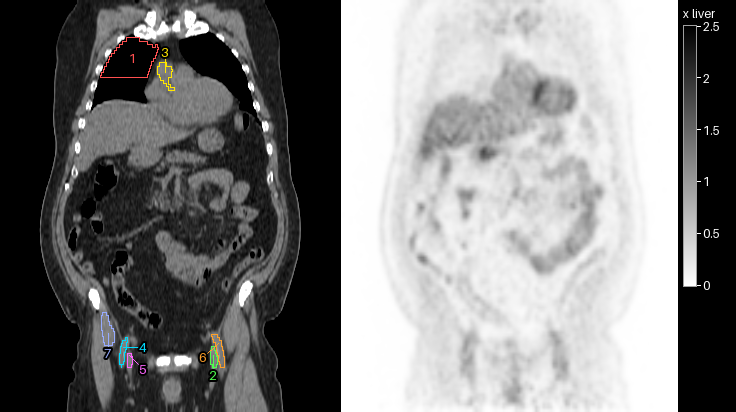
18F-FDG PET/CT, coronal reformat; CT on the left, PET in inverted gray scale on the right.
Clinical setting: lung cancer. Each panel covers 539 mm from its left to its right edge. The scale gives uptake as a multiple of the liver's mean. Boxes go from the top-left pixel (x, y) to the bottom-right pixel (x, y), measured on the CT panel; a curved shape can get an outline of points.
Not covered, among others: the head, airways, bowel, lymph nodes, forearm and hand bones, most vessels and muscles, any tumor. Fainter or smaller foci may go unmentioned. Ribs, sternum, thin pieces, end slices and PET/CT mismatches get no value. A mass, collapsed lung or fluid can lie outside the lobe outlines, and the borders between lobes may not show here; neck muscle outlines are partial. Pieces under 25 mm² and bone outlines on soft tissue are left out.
The plane lies in the front part of the trunk.
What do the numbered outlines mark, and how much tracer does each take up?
1: right upper lobe, mean uptake 0.2 times the liver's
2: left femoral vein
3: aorta
4: right external iliac or femoral artery
5: right femoral vein
6: left external iliac or femoral artery
7: right iliopsoas
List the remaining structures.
Liver: (80, 100) to (191, 171); mean uptake on this slice 0.9 times the whole liver's mean
Right middle lobe: (94, 78) to (146, 102); mean uptake 0.3 times the liver's
Left upper lobe: (180, 34) to (254, 114); mean uptake 0.2 times the liver's
Pancreas: (157, 150) to (205, 171) and (153, 190) to (167, 205); mean uptake 0.5 times the liver's
Stomach: (198, 128) to (223, 152) and (131, 150) to (162, 164); mean uptake 0.8 times the liver's
Myocardium: (183, 78) to (233, 124); mean uptake 1.0 times the liver's
Right atrium: (145, 78) to (172, 118); mean uptake 0.8 times the liver's
Left ventricle: (194, 84) to (226, 114); mean uptake 1.0 times the liver's
Right ventricle: (169, 97) to (194, 127); mean uptake 0.7 times the liver's
Portal and splenic vein: (169, 169) to (180, 171)
Junction of the right ventricular outflow tract and the main pulmonary artery: (176, 66) to (193, 86); mean uptake 0.7 times the liver's
Left iliopsoas: (223, 290) to (240, 352); mean uptake 0.3 times the liver's
Left ilium: (239, 281) to (251, 305)
Left pubic bone near the pubic tubercle: (175, 356) to (190, 364)
Right ilium: (89, 290) to (98, 308)
Right pubic bone near the pubic tubercle: (157, 356) to (168, 364)
Left clavicle: (184, 9) to (195, 27)
Right clavicle: (146, 12) to (155, 27)
Sternum: (154, 22) to (168, 36) and (172, 19) to (179, 30)
Right ribs: (134, 25) to (143, 36) and (117, 34) to (123, 43) and (105, 50) to (110, 58) and (96, 66) to (102, 74) and (91, 81) to (96, 90) and (86, 103) to (91, 108) and (79, 119) to (84, 127) and (75, 144) to (79, 152) and (72, 169) to (76, 177)
Left ribs: (197, 22) to (207, 33) and (217, 34) to (223, 40) and (232, 50) to (237, 55) and (242, 66) to (248, 74) and (248, 84) to (253, 90) and (253, 103) to (258, 111) and (263, 122) to (267, 130) and (267, 144) to (271, 155) and (268, 172) to (272, 183)